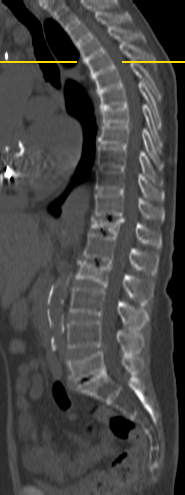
The yellow line on this side view shows where the following axial slice lies.
Level: T4.
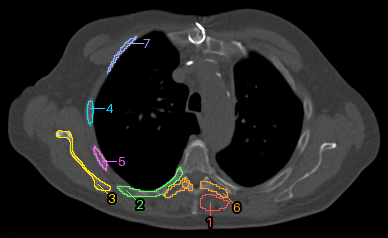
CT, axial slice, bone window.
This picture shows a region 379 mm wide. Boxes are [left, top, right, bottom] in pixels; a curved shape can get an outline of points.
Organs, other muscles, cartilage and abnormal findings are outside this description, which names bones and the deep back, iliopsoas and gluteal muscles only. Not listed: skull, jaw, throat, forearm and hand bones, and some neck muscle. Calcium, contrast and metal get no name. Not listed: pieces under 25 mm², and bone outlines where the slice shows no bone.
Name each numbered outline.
1: left deep back muscles
2: right rib
3: right scapula
4: right rib
5: right rib
6: T5 vertebra
7: right rib
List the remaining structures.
T4 vertebra: [182, 143, 210, 172] and [193, 199, 196, 212]
Left scapula: outline 324,142 332,142 335,146 325,149 321,153 320,163 316,169 294,184 290,197 276,198 280,192 315,166 319,157 320,145
Right deep back muscles: [164, 192, 192, 211]
Left ribs: [271, 56, 295, 90] and [304, 98, 310, 119] and [297, 131, 309, 153] and [262, 169, 290, 191] and [210, 170, 238, 193]